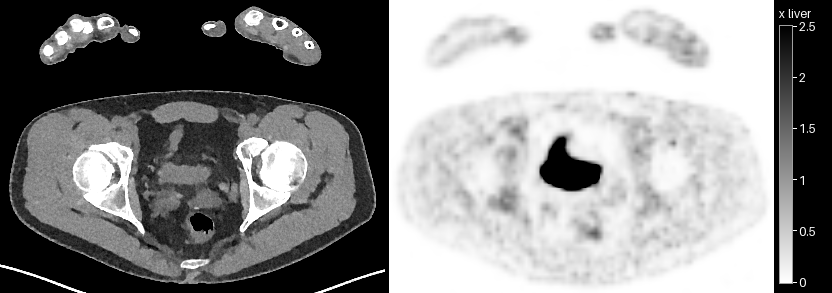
[18F]FDG PET/CT, transverse slice; CT on the left, PET in inverted gray scale on the right.
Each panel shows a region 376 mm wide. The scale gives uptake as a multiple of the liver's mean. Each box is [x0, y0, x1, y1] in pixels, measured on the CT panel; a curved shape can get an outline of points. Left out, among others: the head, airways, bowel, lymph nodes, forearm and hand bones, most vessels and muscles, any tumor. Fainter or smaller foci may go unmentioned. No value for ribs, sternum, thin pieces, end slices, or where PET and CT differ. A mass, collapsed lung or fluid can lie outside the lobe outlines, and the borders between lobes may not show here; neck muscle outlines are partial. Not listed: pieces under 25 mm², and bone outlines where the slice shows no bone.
Pelvis.
Structures:
- Bladder: [157, 128, 211, 182]; peak above the display maximum of 2.5 x liver
- Left external iliac or femoral artery: [248, 114, 258, 124]
- Right external iliac or femoral artery: [112, 117, 122, 127]
- Left external iliac or femoral vein: [239, 121, 252, 137]
- Right external iliac or femoral vein: [122, 125, 136, 140]
- Left gluteus maximus: outline 346,188 352,195 352,204 335,224 236,270 220,273 214,268 222,255 249,235 329,200; about 0.3 x liver
- Right gluteus maximus: outline 28,185 52,206 98,218 127,232 140,245 165,258 172,265 172,271 162,273 145,267 104,245 43,221 29,208 26,200; about 0.3 x liver
- Left gluteus medius: [313, 146, 347, 204]; about 0.3 x liver
- Right gluteus medius: [26, 125, 67, 207]; about 0.4 x liver
- Left gluteus minimus: outline 317,135 321,135 324,141 324,170 312,193 299,197 297,192 313,170; about 0.4 x liver
- Right gluteus minimus: outline 59,154 64,161 68,182 82,200 77,199 63,188 57,179 56,158
- Left iliopsoas muscle: [254, 112, 293, 137]; about 0.4 x liver
- Right iliopsoas muscle: [81, 114, 122, 140]; about 0.3 x liver
- Left pelvic bone around the acetabulum: outline 252,137 266,140 266,152 252,159 252,169 262,173 267,182 289,187 291,192 285,202 255,219 243,232 241,225 249,213 250,193 243,162 237,155 237,145; about 0.7 x liver
- Right pelvic bone around the acetabulum: [85, 142, 137, 225]; about 0.7 x liver
- Coccyx or lowest sacrum: [183, 260, 205, 267]
- Left femur: [260, 140, 308, 192]; about 0.1 x liver
- Right femur: [71, 151, 113, 192]; about 0.1 x liver